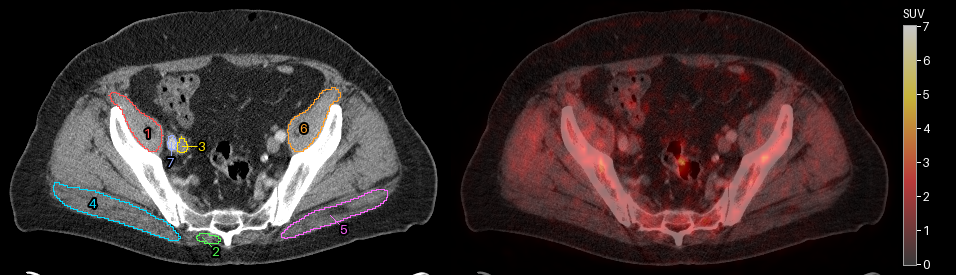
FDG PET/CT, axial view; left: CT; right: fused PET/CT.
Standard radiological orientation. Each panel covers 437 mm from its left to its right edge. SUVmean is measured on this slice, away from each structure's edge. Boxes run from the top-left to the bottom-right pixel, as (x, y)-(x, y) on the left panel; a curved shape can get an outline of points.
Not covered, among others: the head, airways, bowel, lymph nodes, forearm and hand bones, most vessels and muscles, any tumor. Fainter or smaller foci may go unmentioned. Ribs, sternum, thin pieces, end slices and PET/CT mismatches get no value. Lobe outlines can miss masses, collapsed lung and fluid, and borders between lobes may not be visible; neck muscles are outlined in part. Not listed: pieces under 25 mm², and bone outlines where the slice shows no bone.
Pelvic level.
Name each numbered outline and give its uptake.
1: right iliopsoas, SUVmean about 1.6
2: right deep back muscles
3: right iliac vein
4: right gluteus maximus, SUVmean about 0.7
5: left gluteus maximus, SUVmean about 0.5
6: left iliopsoas, SUVmean about 1.0
7: right iliac artery
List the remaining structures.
Left iliac artery: (276, 130)-(286, 140)
Left iliac vein: (267, 136)-(280, 152)
Left deep back muscles: (237, 233)-(258, 243)
Left gluteus medius: (310, 110)-(393, 203); SUVmean about 1.0
Right gluteus medius: (53, 112)-(146, 198); SUVmean about 1.2
Left gluteus minimus: outline (350, 105) (360, 105) (366, 110) (357, 140) (337, 164) (325, 171) (322, 165) (344, 135) (344, 112); SUVmean about 0.7
Right gluteus minimus: outline (94, 105) (103, 110) (107, 135) (132, 169) (133, 180) (120, 174) (97, 148) (91, 123); SUVmean about 1.1
Left ilium: outline (334, 104) (340, 107) (341, 113) (337, 146) (313, 175) (289, 218) (276, 225) (277, 187) (290, 166) (291, 158) (319, 137); SUVmean about 1.8
Right ilium: outline (116, 105) (130, 135) (144, 149) (160, 158) (164, 175) (176, 195) (176, 220) (173, 223) (162, 214) (130, 164) (114, 146) (110, 119) (111, 109); SUVmean about 1.8
Sacrum: outline (274, 190) (276, 203) (272, 223) (268, 221) (261, 229) (242, 229) (232, 235) (229, 245) (225, 245) (220, 234) (207, 229) (190, 231) (177, 211) (177, 198) (180, 198) (187, 207) (201, 215) (214, 210) (236, 210) (252, 215) (267, 203); SUVmean about 1.8